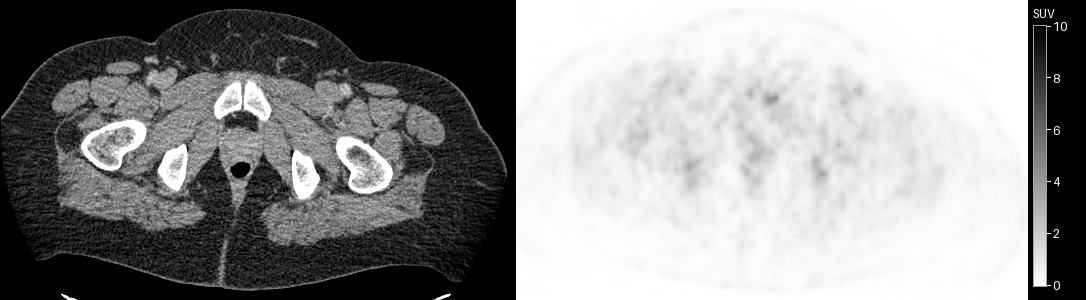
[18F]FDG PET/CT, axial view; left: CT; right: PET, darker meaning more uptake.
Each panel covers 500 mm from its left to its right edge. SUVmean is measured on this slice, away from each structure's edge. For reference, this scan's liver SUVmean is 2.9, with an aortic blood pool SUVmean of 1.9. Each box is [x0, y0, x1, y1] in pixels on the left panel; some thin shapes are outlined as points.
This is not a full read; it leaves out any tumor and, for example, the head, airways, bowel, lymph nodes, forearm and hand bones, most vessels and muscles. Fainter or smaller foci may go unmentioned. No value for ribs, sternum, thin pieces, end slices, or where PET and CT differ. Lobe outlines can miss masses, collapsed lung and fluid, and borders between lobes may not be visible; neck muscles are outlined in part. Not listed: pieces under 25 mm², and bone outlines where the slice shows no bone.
Pelvic level.
Left femoral artery at [341, 85, 348, 93]. Right femoral artery: [149, 73, 156, 80]. The left femoral vein is at [321, 84, 336, 95]. Right femoral vein: [160, 73, 173, 84]. Left gluteus maximus, [266, 188, 414, 243], SUVmean 0.6. Right gluteus maximus [64, 164, 199, 229]: SUVmean 0.6. Left iliopsoas [346, 101, 371, 135]: SUVmean 0.9. Right iliopsoas [117, 84, 150, 112]: SUVmean 1.3. Left ischium, [292, 150, 318, 198], SUVmean 2.0. Left pubic bone [244, 80, 271, 120]: SUVmean 2.5. Right ischium [158, 144, 186, 191]: SUVmean 2.1. The right pubic bone is at [213, 81, 240, 117], SUVmean 1.8. Left femur, [335, 136, 391, 192], SUVmean 0.8. The right femur is at [82, 119, 146, 170], SUVmean 1.2.